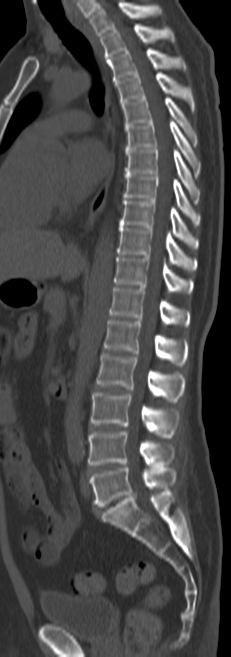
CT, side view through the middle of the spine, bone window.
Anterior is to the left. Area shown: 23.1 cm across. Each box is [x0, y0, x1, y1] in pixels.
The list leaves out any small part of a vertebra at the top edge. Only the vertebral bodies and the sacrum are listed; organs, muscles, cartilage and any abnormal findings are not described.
C7: [79, 0, 96, 14] (cut by the top edge). T1: [91, 12, 111, 33]. T2: [101, 33, 124, 54]. T3: [109, 54, 135, 77]. T4: [117, 78, 143, 100]. The T5 vertebra is at [123, 100, 150, 122]. T6: [128, 125, 155, 146]. The T7 vertebra is at [126, 147, 157, 173]. T8 at [126, 177, 158, 199]. T9 at [123, 203, 154, 227]. T10: [119, 228, 150, 254]. The T11 vertebra is at [116, 258, 147, 284]. T12: [111, 288, 143, 316]. L1 at [105, 321, 138, 350]. L2: [97, 354, 135, 386]. L3: [92, 393, 128, 423]. L4: [89, 432, 127, 464]. L5 at [91, 468, 130, 505]. Sacrum and coccyx at [102, 495, 196, 647].